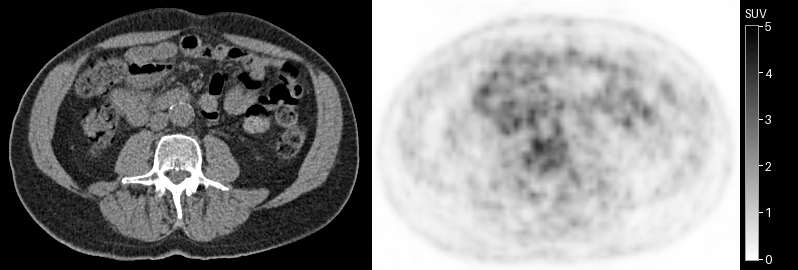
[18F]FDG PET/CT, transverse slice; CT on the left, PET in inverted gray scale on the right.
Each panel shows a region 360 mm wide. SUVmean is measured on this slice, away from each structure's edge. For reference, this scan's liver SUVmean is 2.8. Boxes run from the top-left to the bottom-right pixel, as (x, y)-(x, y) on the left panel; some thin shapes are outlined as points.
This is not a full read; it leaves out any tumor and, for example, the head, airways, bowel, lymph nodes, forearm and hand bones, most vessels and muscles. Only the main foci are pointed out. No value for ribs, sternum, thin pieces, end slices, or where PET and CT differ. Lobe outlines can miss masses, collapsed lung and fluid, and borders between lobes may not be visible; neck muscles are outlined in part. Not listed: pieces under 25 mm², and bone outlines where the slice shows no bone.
Abdomen.
| Structure | Location | Uptake |
|---|---|---|
| aorta | (168, 103)-(194, 126) | SUVmean 2.1, below the liver |
| inferior vena cava | (149, 112)-(167, 129) | SUVmean 3.1, similar to the liver |
| left deep back muscles | (185, 190)-(245, 239) | SUVmean 1.0 |
| right deep back muscles | (103, 187)-(171, 239) | SUVmean 0.9 |
| left psoas | (205, 137)-(236, 182) | SUVmean 1.3 |
| right psoas | (117, 130)-(153, 174) | SUVmean 1.4 |
| vertebra | outline (169, 135) (193, 138) (201, 152) (199, 171) (202, 176) (227, 187) (222, 189) (200, 182) (192, 191) (190, 186) (185, 186) (179, 194) (179, 217) (167, 186) (157, 188) (154, 182) (123, 182) (123, 178) (141, 177) (151, 171) (158, 143) | SUVmean 2.7 |